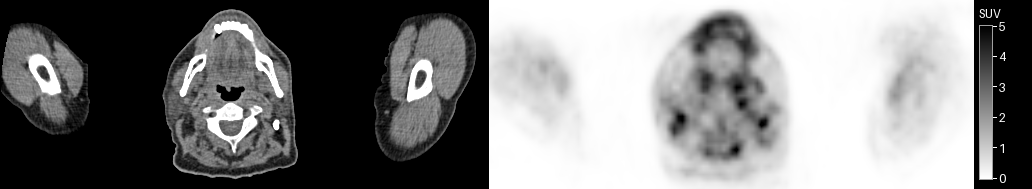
18F-FDG PET/CT, axial slice; left: CT; right: PET, darker meaning more uptake.
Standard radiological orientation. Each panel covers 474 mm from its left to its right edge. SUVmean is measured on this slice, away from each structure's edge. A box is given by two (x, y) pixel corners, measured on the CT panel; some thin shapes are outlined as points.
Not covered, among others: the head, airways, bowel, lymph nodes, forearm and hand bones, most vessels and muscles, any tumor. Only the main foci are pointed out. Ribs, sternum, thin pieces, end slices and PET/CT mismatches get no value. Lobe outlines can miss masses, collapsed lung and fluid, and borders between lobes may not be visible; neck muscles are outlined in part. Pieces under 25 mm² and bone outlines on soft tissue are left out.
Level of the upper cervical spine.
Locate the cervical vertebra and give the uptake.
Outline (226, 104) (242, 109) (240, 118) (220, 118) (217, 121) (220, 132) (226, 136) (236, 136) (243, 128) (244, 119) (252, 114) (251, 107) (260, 107) (253, 116) (256, 124) (236, 142) (234, 151) (225, 138) (208, 128) (206, 119) (213, 119) (217, 112) (203, 111) (206, 107) (217, 110); SUVmean about 2.0.
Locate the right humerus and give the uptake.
At (28, 53)-(59, 94); SUVmean about 1.1.
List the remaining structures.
Left humerus: (408, 58)-(432, 100); SUVmean about 1.4
An area of increased uptake lies at the level of the upper neck, near the midline, in front of the spine, covering (201, 14)-(280, 144); peak over SUV 5, where the scale ends. Focal uptake at the level of the upper neck, near the midline, next to the spine, at (213, 133)-(253, 158): peak over SUV 5, where the scale ends. Focal uptake at the level of the upper neck, far right of the midline, at (180, 107)-(200, 136): peak over SUV 5, where the scale ends. Focal uptake at the level of the upper neck, right of the midline, next to the spine, at (211, 98)-(216, 108): peak SUV 2.8 in this picture.